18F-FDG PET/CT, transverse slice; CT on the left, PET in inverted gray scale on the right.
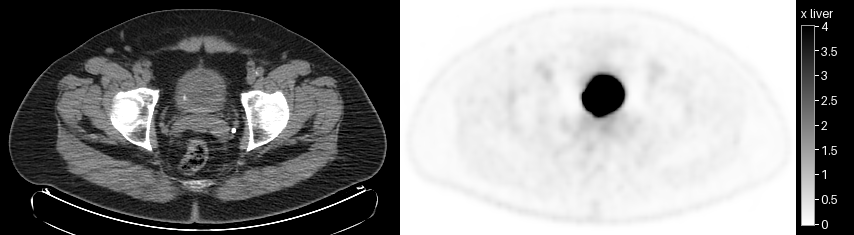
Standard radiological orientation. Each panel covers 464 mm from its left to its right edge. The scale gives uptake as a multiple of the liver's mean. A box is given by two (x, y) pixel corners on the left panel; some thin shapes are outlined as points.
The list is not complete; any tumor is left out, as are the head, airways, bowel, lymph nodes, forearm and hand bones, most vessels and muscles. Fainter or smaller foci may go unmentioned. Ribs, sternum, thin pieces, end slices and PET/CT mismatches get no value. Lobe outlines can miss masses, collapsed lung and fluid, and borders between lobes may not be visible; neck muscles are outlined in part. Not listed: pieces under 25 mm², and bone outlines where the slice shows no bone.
Pelvis.
Urinary bladder (175, 68)-(225, 114): peak above 4 times the liver's mean, the top of the scale. Left external iliac or femoral artery: (255, 67)-(263, 76). Right external iliac or femoral artery: (133, 66)-(141, 73). Left external iliac or femoral vein: (246, 72)-(255, 84). The right external iliac or femoral vein is at (141, 70)-(150, 82). Left gluteus maximus, outline (328, 138) (334, 143) (333, 157) (307, 177) (246, 198) (224, 200) (218, 196) (218, 187) (231, 177) (256, 167) (293, 159), mean uptake 0.2 times the liver's. Right gluteus maximus, (61, 139)-(174, 201), mean uptake 0.2 times the liver's. The left gluteus medius is at (299, 90)-(338, 146), mean uptake 0.2 times the liver's. The right gluteus medius is at (57, 92)-(88, 139), mean uptake 0.3 times the liver's. Left gluteus minimus (283, 87)-(309, 140): mean uptake 0.2 times the liver's. Right gluteus minimus (87, 100)-(118, 137): mean uptake 0.3 times the liver's. The left iliopsoas is at (255, 64)-(297, 91), mean uptake 0.2 times the liver's. Right iliopsoas (100, 64)-(139, 89): mean uptake 0.3 times the liver's. Left ilium and acetabulum, (242, 91)-(288, 150), mean uptake 0.2 times the liver's. The right ilium and acetabulum are at (112, 88)-(157, 149), mean uptake 0.3 times the liver's. The coccyx or lowest sacrum is at (185, 181)-(206, 188). Left femur: (262, 108)-(275, 119). Right femur at (112, 100)-(137, 123).